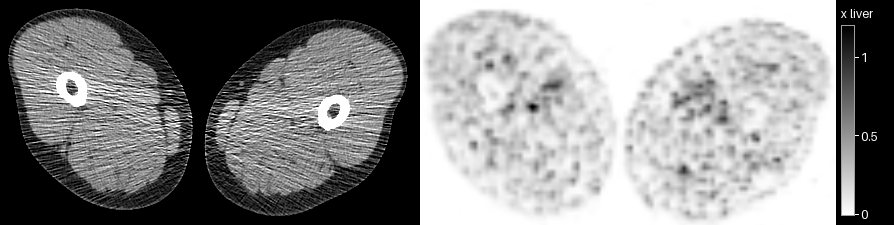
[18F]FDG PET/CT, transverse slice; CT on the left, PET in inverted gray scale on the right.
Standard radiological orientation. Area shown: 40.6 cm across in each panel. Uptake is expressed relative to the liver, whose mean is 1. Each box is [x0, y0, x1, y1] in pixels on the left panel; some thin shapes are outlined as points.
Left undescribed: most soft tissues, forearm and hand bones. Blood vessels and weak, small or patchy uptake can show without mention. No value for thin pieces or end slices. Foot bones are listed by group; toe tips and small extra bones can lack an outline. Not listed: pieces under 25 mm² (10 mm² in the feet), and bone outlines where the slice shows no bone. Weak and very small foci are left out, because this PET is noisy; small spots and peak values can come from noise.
Thigh level.
[{"structure": "left femur", "location": "[317, 94, 349, 130]", "uptake": "mean uptake 0.1 times the liver's"}, {"structure": "right femur", "location": "[55, 71, 87, 106]", "uptake": "mean uptake 0.1 times the liver's"}]